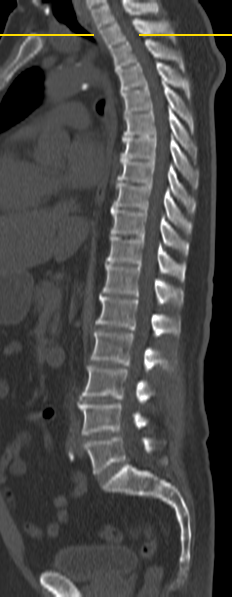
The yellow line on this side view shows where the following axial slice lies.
Level: T2.
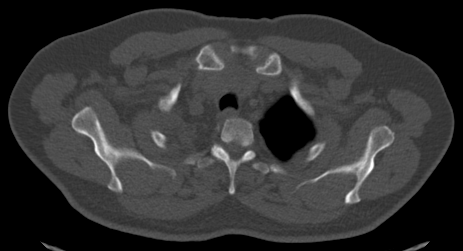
Transverse CT slice, bone window.
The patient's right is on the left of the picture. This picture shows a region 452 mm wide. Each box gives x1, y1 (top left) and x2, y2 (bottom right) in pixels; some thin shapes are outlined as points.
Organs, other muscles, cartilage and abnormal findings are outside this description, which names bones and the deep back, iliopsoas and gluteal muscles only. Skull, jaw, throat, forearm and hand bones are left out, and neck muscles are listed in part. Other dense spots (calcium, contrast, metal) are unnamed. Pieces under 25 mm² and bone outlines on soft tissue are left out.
On this slice:
- T2: x1=220 y1=118 x2=253 y2=145 and outline 213,149 220,154 229,155 233,160 238,160 243,155 246,157 255,154 252,159 240,162 235,169 233,193 229,193 231,178 228,166 224,160 213,153
- Part of T3: x1=253 y1=163 x2=269 y2=173 and x1=197 y1=158 x2=213 y2=167 and x1=214 y1=146 x2=226 y2=153 and x1=243 y1=151 x2=253 y2=156
- Left rib 1: x1=290 y1=86 x2=313 y2=114
- Left rib 2: x1=307 y1=143 x2=324 y2=160
- Left rib 3: x1=268 y1=165 x2=283 y2=172
- Right rib 1: x1=159 y1=86 x2=179 y2=111
- Right rib 2: x1=153 y1=132 x2=166 y2=147
- Right rib 3: x1=186 y1=158 x2=195 y2=162
- Sternum: x1=223 y1=45 x2=263 y2=59
- Left clavicle: x1=256 y1=52 x2=284 y2=75
- Right clavicle: x1=193 y1=45 x2=224 y2=70
- Left scapula: outline 380,124 387,126 394,138 389,146 375,155 373,169 359,188 358,201 344,203 354,183 351,177 327,174 313,182 318,176 354,160 362,152 370,130
- Right scapula: outline 85,107 95,110 102,127 114,142 163,169 152,169 142,160 128,158 116,169 122,192 110,189 110,170 95,153 93,142 72,127 73,117
- Left paraspinal muscles: x1=237 y1=166 x2=266 y2=193
- Right paraspinal muscles: x1=194 y1=163 x2=226 y2=191